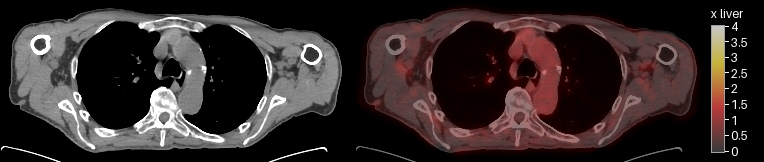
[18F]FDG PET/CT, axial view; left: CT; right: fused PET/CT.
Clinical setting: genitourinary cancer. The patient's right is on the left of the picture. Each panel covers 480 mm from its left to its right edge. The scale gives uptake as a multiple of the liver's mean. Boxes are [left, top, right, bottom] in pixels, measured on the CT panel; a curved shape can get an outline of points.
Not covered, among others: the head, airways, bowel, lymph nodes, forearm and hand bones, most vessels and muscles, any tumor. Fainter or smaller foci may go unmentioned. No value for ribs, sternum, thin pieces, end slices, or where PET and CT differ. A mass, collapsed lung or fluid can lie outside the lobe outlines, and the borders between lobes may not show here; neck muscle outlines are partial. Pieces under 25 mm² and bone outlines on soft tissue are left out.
Chest.
Lower lobe of the left lung, [184, 106, 245, 133], about 0.2 x liver. Lower lobe of the right lung [93, 94, 150, 128]: about 0.2 x liver. The upper lobe of the left lung is at [194, 27, 265, 118], about 0.1 x liver. Upper lobe of the right lung [78, 23, 168, 116]: about 0.2 x liver. Aorta [174, 41, 205, 113]: about 0.9 x liver. Left paraspinal muscles, [167, 130, 188, 142], about 0.5 x liver. The right paraspinal muscles are at [137, 129, 159, 141], about 0.5 x liver. Left humerus [301, 44, 321, 64]: about 0.2 x liver. The right humerus is at [30, 34, 49, 54], about 0.2 x liver. Left scapula: outline 275,95 283,97 284,101 275,105 269,111 260,130 244,143 247,138 255,134 259,129 267,113 270,101. Right scapula outline 66,99 71,103 75,111 80,135 94,147 88,145 78,134 77,122 74,116 59,106 59,103: about 0.4 x liver. Sternum at [153, 17, 196, 30]. Vertebrae (parts of two levels) [153, 87, 176, 109] and outline 152,103 161,109 171,111 173,119 188,131 188,134 185,135 171,127 151,127 139,132 137,129 153,118 155,108 and [160, 131, 165, 145]: about 0.5 x liver. The right ribs are at [95, 20, 113, 32] and [71, 56, 77, 76] and [73, 92, 80, 104] and [134, 108, 152, 127] and [80, 110, 88, 120] and [95, 128, 115, 137]. The left ribs are at [231, 25, 249, 37] and [265, 55, 271, 77] and [258, 96, 265, 112] and outline 178,111 187,122 203,132 218,135 224,140 206,140 192,135 177,119 and [239, 122, 249, 131].